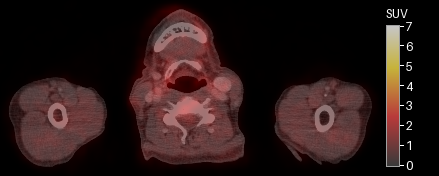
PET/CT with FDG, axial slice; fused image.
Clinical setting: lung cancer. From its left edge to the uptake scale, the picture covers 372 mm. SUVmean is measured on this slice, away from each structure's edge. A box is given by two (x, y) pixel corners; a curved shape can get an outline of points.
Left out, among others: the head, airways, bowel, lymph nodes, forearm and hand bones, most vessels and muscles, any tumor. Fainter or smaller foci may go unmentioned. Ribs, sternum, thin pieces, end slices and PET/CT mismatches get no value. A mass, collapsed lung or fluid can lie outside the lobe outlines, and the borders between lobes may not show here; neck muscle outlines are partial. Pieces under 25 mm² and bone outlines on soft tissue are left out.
Level of the middle cervical spine.
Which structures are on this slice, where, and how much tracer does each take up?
Left humerus, (315, 105)-(333, 132), mean SUV 0.6. Right humerus (48, 103)-(67, 128): mean SUV 0.9. Cervical vertebra at outline (208, 98) (202, 107) (205, 110) (210, 108) (207, 114) (213, 116) (213, 120) (197, 126) (203, 117) (199, 112) (179, 112) (173, 116) (187, 130) (183, 143) (182, 130) (176, 124) (163, 120) (169, 114) (165, 108) (173, 110) (172, 105) (183, 101) (201, 104).